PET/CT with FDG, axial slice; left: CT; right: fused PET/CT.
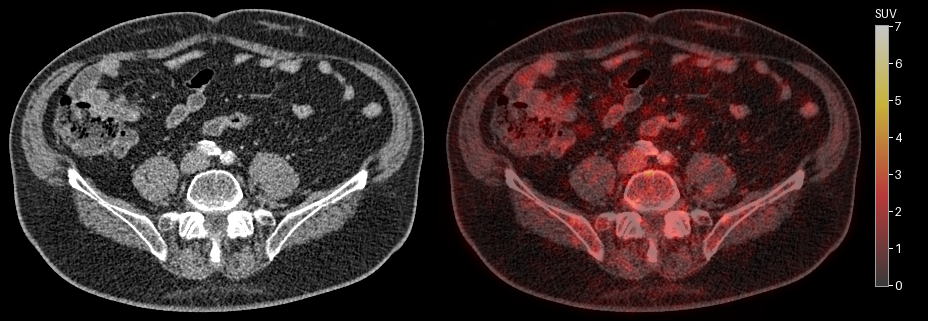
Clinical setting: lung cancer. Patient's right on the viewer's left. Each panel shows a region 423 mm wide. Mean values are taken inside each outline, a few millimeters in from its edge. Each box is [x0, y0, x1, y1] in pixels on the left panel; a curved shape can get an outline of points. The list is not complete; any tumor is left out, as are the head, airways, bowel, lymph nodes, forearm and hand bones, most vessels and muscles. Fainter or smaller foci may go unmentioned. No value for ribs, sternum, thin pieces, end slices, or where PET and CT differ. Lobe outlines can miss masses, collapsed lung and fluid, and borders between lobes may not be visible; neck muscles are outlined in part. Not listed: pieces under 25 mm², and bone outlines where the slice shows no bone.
The slice passes through the pelvis.
Anatomy and uptake:
- Left common iliac artery: [220, 151, 232, 164]
- Right common iliac artery: [197, 140, 220, 155]
- Left common iliac vein: [201, 160, 208, 167]
- Right common iliac vein: [180, 153, 199, 175]; SUVmean 1.9
- Left deep back muscles: [226, 240, 263, 276]; SUVmean 0.9
- Right deep back muscles: [170, 237, 209, 276]; SUVmean 1.1
- Left gluteus medius: [287, 193, 362, 246]; SUVmean 0.8
- Right gluteus medius: outline 73,193 82,194 125,223 140,237 142,246 129,246 87,226 73,205; SUVmean 0.8
- Left psoas: [249, 154, 296, 198]; SUVmean 1.1
- Right psoas: [135, 157, 177, 199]; SUVmean 1.0
- Right iliacus: [115, 200, 132, 209]
- Left ilium: outline 362,170 367,172 366,186 317,210 290,233 272,260 268,258 267,241 285,216 326,198; SUVmean 1.4
- Right ilium: outline 69,168 74,168 99,198 149,219 164,242 164,261 151,252 129,224 73,187 67,175; SUVmean 1.7
- Sacrum: [159, 211, 201, 229] and [233, 210, 275, 224]; SUVmean 1.5
- Vertebra: [187, 170, 243, 210] and [228, 221, 246, 237] and [187, 224, 204, 238]; SUVmean 1.9